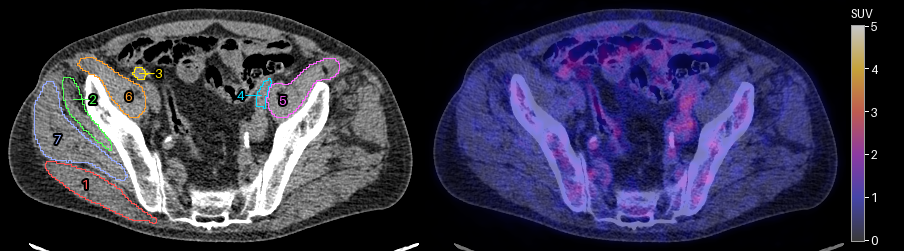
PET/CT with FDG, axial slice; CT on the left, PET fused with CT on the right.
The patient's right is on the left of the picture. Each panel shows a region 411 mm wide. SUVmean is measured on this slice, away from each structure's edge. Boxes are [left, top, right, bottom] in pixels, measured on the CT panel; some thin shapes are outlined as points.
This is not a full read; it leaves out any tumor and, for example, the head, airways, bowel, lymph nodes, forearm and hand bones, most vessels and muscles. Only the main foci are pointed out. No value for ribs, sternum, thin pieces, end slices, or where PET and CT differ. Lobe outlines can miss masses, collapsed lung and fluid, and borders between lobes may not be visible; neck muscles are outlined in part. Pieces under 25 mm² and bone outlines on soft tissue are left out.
The slice passes through the pelvis.
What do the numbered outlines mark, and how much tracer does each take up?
1: right gluteus maximus, mean SUV 0.6
2: right gluteus minimus, mean SUV 0.8
3: right iliac artery
4: left iliac artery
5: left iliopsoas muscle, mean SUV 0.7
6: right iliopsoas muscle, mean SUV 0.8
7: right gluteus medius, mean SUV 0.7
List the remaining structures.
Left iliac vein: [248, 107, 267, 140]; mean SUV 1.7
Right iliac vein: [145, 81, 159, 111]; mean SUV 1.1
Left gluteus maximus: outline 369,166 375,169 375,177 365,187 284,225 272,223 292,195 302,189 340,172; mean SUV 0.5
Left gluteus medius: outline 366,86 375,89 382,123 381,142 367,147 373,160 353,167 329,168 310,179 297,179 320,146 351,131 359,110 360,92; mean SUV 0.7
Left gluteus minimus: outline 343,84 352,87 355,94 347,123 333,136 311,148 311,140 333,116 337,89; mean SUV 0.6
Left iliac bone: outline 319,81 328,87 327,116 321,130 302,149 282,189 278,205 270,213 262,214 263,169 271,156 277,127 299,110; mean SUV 1.2
Right pelvic bone: outline 88,75 101,81 110,102 139,127 145,148 155,160 158,172 161,202 156,210 143,207 117,147 89,114 86,105; mean SUV 1.2
Sacrum: [160, 172, 261, 230]; mean SUV 1.1